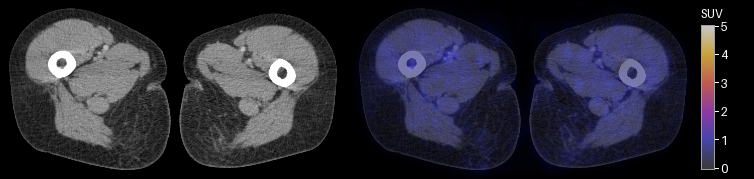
[18F]FDG PET/CT, transverse slice; CT on the left, PET fused with CT on the right.
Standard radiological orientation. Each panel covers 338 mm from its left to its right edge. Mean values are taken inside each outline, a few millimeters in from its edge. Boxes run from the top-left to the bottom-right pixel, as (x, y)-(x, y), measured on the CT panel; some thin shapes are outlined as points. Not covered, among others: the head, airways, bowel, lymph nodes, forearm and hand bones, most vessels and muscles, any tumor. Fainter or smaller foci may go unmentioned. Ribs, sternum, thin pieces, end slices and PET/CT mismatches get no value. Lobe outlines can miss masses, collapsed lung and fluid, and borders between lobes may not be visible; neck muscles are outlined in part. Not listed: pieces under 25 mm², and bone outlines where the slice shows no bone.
Upper thighs.
Structures:
Left gluteus maximus: (244, 96)-(293, 142); SUVmean about 0.5
Right gluteus maximus: (57, 95)-(108, 140); SUVmean about 0.5
Left femur: (269, 59)-(295, 86); SUVmean about 0.5
Right femur: (48, 50)-(75, 77); SUVmean about 0.7